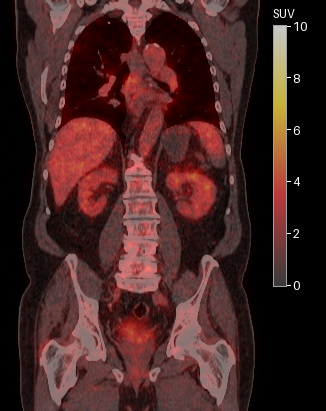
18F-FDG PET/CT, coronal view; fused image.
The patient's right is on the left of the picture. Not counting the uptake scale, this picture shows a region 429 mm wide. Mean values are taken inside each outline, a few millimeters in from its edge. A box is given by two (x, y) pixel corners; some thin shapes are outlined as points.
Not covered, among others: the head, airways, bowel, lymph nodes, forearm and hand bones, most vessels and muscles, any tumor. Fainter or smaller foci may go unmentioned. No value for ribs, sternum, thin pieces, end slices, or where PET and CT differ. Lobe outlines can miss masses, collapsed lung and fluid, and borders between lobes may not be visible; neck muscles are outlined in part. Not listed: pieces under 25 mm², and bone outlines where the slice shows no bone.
The plane lies in the back part of the trunk.
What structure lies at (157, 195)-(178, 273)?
Left psoas, SUVmean 1.0.
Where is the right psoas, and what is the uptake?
At (101, 199)-(122, 264); SUVmean 1.0.
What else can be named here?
Left scapula: (206, 11)-(216, 16) and (189, 0)-(193, 3)
Right femur: (40, 334)-(94, 404); SUVmean 1.0
Pulmonary artery: (159, 68)-(177, 87); SUVmean 2.6
Portal and splenic vein: (197, 152)-(203, 160)
Stomach: (164, 126)-(188, 160); SUVmean 1.0
Right humerus: (45, 0)-(69, 10); SUVmean 0.5
Right gluteus medius: (37, 265)-(68, 346); SUVmean 1.0
Left clavicle: (176, 0)-(183, 3)
Left kidney: (165, 171)-(215, 217); SUVmean 3.3
Left gluteus minimus: (198, 293)-(213, 339); SUVmean 1.1
Left humerus: (201, 0)-(227, 10); SUVmean 0.6
Right ilium and acetabulum: outline (68, 253) (74, 253) (76, 257) (77, 279) (80, 286) (89, 297) (97, 300) (96, 320) (103, 346) (105, 347) (105, 359) (103, 361) (102, 359) (90, 359) (89, 351) (92, 350) (92, 343) (86, 337) (76, 337) (74, 335) (73, 330) (79, 318) (79, 302) (71, 279) (70, 266) (66, 260); SUVmean 1.4
Left ribs: (158, 2)-(167, 8) and (147, 13)-(150, 20) and (188, 23)-(197, 29) and (200, 38)-(206, 46) and (206, 53)-(211, 59) and (210, 66)-(214, 74) and (214, 83)-(217, 91) and (215, 101)-(220, 112) and (219, 122)-(225, 132) and (226, 145)-(229, 153) and (230, 175)-(232, 183) and (226, 208)-(229, 213)
Liver: (48, 118)-(115, 204); SUVmean 3.3
Right lower lobe: (59, 84)-(124, 144); SUVmean 1.1
Left iliac vein: (155, 293)-(164, 303)
Left inferior pubic (ischiopubic) ramus: (148, 368)-(159, 382)
Left gluteus medius: (209, 268)-(232, 335); SUVmean 0.9
Left iliopsoas: (174, 270)-(200, 301); SUVmean 1.1
Aorta: (139, 101)-(163, 153) and (143, 45)-(164, 72); SUVmean 2.4
Spleen: (189, 122)-(225, 166); SUVmean 2.9
Right scapula: (50, 4)-(70, 31) and (41, 66)-(47, 102) and (76, 0)-(83, 7); SUVmean 1.1
Right inferior pubic (ischiopubic) ramus: (112, 368)-(122, 382)
Left upper lobe: (146, 13)-(213, 93); SUVmean 0.8
Sacrum: (117, 278)-(157, 292); SUVmean 1.6
Left femur: (175, 330)-(234, 404); SUVmean 1.0
Right kidney: (77, 167)-(117, 215); SUVmean 3.2
Right iliopsoas: (79, 263)-(99, 296); SUVmean 0.9
Left ilium and acetabulum: outline (203, 255) (210, 255) (217, 265) (211, 266) (197, 304) (196, 320) (199, 325) (199, 331) (194, 335) (184, 335) (178, 340) (177, 346) (182, 353) (182, 357) (168, 357) (167, 343) (174, 326) (177, 304) (186, 300) (197, 290) (202, 277) (201, 259); SUVmean 1.5
Right upper lobe: (66, 17)-(131, 91); SUVmean 1.0
Right gluteus minimus: outline (70, 291) (76, 298) (78, 306) (76, 322) (69, 335) (55, 341) (55, 336) (59, 335) (66, 322) (69, 311); SUVmean 1.1
Vertebrae (parts of 10 levels): (120, 0)-(126, 1) and (142, 0)-(147, 1) and (109, 0)-(160, 16) and (127, 17)-(145, 33) and (132, 32)-(143, 44) and (127, 156)-(150, 174) and (125, 176)-(153, 196) and (123, 199)-(157, 217) and (124, 220)-(158, 237) and (123, 238)-(156, 260) and (118, 259)-(156, 277); SUVmean 2.2
Right ribs: (103, 6)-(111, 12) and (122, 15)-(125, 20) and (75, 26)-(83, 35) and (68, 41)-(72, 48) and (64, 53)-(69, 61) and (62, 66)-(66, 74) and (60, 81)-(65, 89) and (59, 98)-(63, 108) and (56, 116)-(59, 127) and (49, 141)-(53, 149) and (43, 169)-(46, 177) and (46, 206)-(48, 213)
Pancreas: (201, 165)-(206, 168)
Urinary bladder: (137, 330)-(148, 337)
Left lower lobe: (165, 90)-(218, 127); SUVmean 1.0
Right clavicle: (85, 0)-(95, 5)
Right middle lobe: (65, 88)-(88, 95)
Increased uptake in or close to the left kidney lies at (205, 186)-(208, 189); peak SUV 5.4 in this picture.